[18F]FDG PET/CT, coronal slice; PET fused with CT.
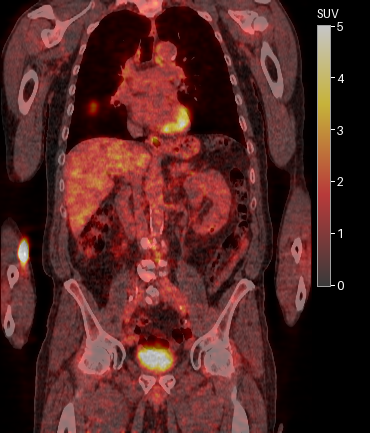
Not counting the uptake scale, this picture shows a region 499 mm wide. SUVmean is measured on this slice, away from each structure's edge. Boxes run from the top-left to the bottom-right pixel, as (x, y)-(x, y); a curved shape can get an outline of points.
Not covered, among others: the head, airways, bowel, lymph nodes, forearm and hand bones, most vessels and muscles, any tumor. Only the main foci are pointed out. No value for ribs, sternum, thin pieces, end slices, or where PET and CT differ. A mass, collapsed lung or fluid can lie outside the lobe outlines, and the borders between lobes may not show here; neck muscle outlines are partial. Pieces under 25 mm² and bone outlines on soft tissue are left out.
The plane lies in the middle of the trunk.
Left adrenal gland: (173, 184)-(178, 192). Urinary bladder, (135, 351)-(176, 372), peak over SUV 5, where the scale ends. The liver is at (63, 137)-(149, 237), SUVmean about 2.0. Left lower lobe (188, 116)-(243, 141): SUVmean about 0.2, well below the liver. Right lower lobe (66, 111)-(131, 151): SUVmean about 0.3, well below the liver. Right middle lobe (74, 94)-(125, 117): SUVmean about 0.7, well below the liver. Left upper lobe, (155, 7)-(237, 121), SUVmean about 0.4, well below the liver. Right upper lobe (75, 11)-(150, 98): SUVmean about 0.4, well below the liver. Pancreas, (174, 163)-(192, 173), SUVmean about 1.6, below the liver. The stomach is at (160, 135)-(199, 158), SUVmean about 1.6, below the liver. The myocardium is at (160, 105)-(190, 134), SUVmean about 3.3, above the liver. Left atrium, (132, 90)-(171, 126), SUVmean about 1.5, below the liver. Right atrium at (129, 122)-(137, 126). Left ventricle (163, 111)-(180, 126): SUVmean about 2.5, above the liver. The aorta is at (145, 169)-(164, 237) and (157, 43)-(176, 59), SUVmean about 1.6, below the liver. Left iliac artery at outline (166, 279) (168, 279) (178, 289) (182, 306) (179, 303) (174, 292) (169, 288) and (185, 321)-(189, 327). Right iliac artery at (124, 291)-(135, 323). The right external iliac artery is at (122, 334)-(128, 338). The left iliac vein is at (155, 277)-(178, 308), SUVmean about 1.6, below the liver. Right iliac vein: (138, 283)-(142, 295) and (130, 283)-(135, 291). Right external iliac or femoral vein at (120, 336)-(131, 344). The inferior vena cava is at (129, 169)-(146, 235) and (127, 126)-(142, 136) and (127, 141)-(140, 151), SUVmean about 1.3, below the liver. The portal and splenic vein is at (171, 169)-(175, 175) and (115, 171)-(120, 173). Pulmonary artery (127, 64)-(176, 91): SUVmean about 1.6, below the liver. Left gluteus medius, (244, 296)-(260, 353), SUVmean about 0.7. Right gluteus medius, (51, 302)-(69, 355), SUVmean about 0.6. The left gluteus minimus is at (232, 302)-(248, 357), SUVmean about 0.7. Right gluteus minimus, (68, 294)-(81, 348), SUVmean about 0.6. Left iliopsoas, (177, 257)-(234, 335) and (220, 386)-(229, 398), SUVmean about 0.7. The right iliopsoas is at (82, 268)-(131, 336) and (80, 381)-(92, 398), SUVmean about 0.7. Left ilium and acetabulum outline (242, 277) (251, 281) (254, 288) (247, 290) (232, 309) (227, 334) (229, 346) (226, 348) (213, 348) (205, 355) (202, 353) (199, 356) (198, 368) (194, 368) (190, 363) (190, 352) (196, 339) (203, 336) (213, 327) (214, 322) (218, 320) (219, 315) (229, 303) (233, 291): SUVmean about 0.8. The left pubic bone is at (159, 375)-(174, 393), SUVmean about 1.1. Right ilium and acetabulum, outline (70, 277) (75, 279) (100, 327) (108, 336) (114, 337) (121, 343) (125, 352) (125, 363) (119, 368) (113, 366) (113, 358) (108, 357) (105, 351) (88, 350) (86, 348) (87, 336) (82, 309) (63, 284), SUVmean about 0.8. Right pubic bone (139, 375)-(154, 395): SUVmean about 1.1. Left femur, (204, 349)-(234, 378) and (231, 384)-(248, 432), SUVmean about 0.6. The right femur is at (79, 347)-(109, 374) and (57, 403)-(75, 432), SUVmean about 0.7. Left humerus (260, 41)-(282, 96) and (253, 15)-(267, 33): SUVmean about 0.5. Right humerus (18, 69)-(37, 113): SUVmean about 0.7. Left scapula, (228, 9)-(256, 35) and (252, 0)-(269, 3), SUVmean about 1.1. Right scapula, outline (41, 6) (50, 6) (54, 18) (59, 21) (66, 21) (78, 15) (86, 7) (89, 6) (89, 8) (71, 21) (65, 28) (60, 40) (48, 48) (41, 38) (41, 32) (43, 28) (53, 28) (55, 22) (51, 18) (29, 18) (28, 16) (31, 11), SUVmean about 1.0. Vertebrae (parts of three levels) (122, 0)-(162, 16) and (140, 238)-(151, 248) and (162, 242)-(164, 245) and (141, 259)-(153, 267) and (158, 259)-(166, 265) and (138, 266)-(154, 280) and (159, 272)-(167, 275) and (146, 285)-(157, 295): SUVmean about 1.7. The right ribs are at (116, 0)-(125, 5) and (87, 22)-(98, 33) and (80, 45)-(85, 53) and (73, 66)-(79, 74) and (69, 84)-(74, 95) and (68, 103)-(72, 115) and (62, 127)-(67, 138) and (58, 152)-(64, 164) and (60, 178)-(62, 190) and (60, 204)-(64, 215). Left ribs at (197, 11)-(210, 20) and (214, 32)-(221, 40) and (224, 54)-(229, 65) and (230, 75)-(235, 83) and (235, 96)-(240, 104) and (238, 116)-(246, 128) and (247, 141)-(252, 153) and (250, 169)-(253, 181) and (251, 197)-(255, 207).
A focus of increased uptake lies at the level of the abdomen, 21 cm right of the midline, at (18, 240)-(27, 261); peak over SUV 5, where the scale ends.